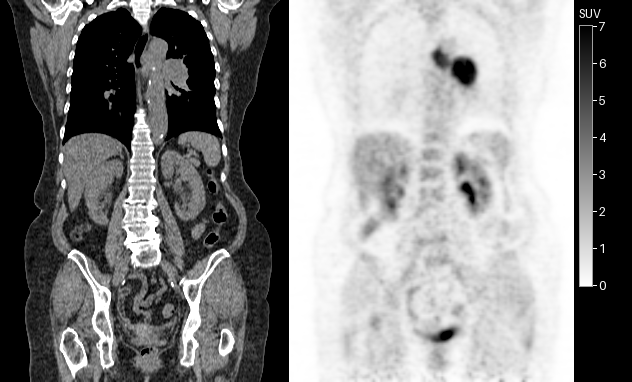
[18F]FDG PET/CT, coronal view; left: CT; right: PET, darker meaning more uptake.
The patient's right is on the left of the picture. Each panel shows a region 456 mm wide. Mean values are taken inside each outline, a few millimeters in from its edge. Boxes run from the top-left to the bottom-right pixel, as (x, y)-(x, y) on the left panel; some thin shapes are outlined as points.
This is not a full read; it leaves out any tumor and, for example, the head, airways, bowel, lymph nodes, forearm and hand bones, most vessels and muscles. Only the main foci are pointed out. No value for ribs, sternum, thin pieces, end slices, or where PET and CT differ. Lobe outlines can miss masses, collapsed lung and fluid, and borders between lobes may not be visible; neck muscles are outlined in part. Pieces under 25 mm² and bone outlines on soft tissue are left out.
The plane lies in the back part of the trunk.
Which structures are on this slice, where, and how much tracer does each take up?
Structures:
- Right adrenal gland: (118, 150)-(122, 158)
- Left kidney: (161, 150)-(204, 220); SUVmean 2.9
- Right kidney: (84, 159)-(122, 224); SUVmean 2.9
- Liver: (63, 133)-(120, 209); SUVmean 2.2
- Left lower lobe: (165, 79)-(221, 139); SUVmean 0.7
- Right lower lobe: (62, 66)-(134, 149); SUVmean 0.7
- Left upper lobe: (150, 7)-(214, 85); SUVmean 0.5
- Right upper lobe: (72, 9)-(141, 80); SUVmean 0.6
- Pancreas: (189, 157)-(199, 166)
- Spleen: (177, 131)-(219, 166); SUVmean 1.7
- Aorta: (146, 39)-(167, 143); SUVmean 1.7
- Left iliac vein: (162, 260)-(174, 272)
- Right iliac vein: (114, 257)-(128, 284); SUVmean 1.9
- Portal and splenic vein: (187, 152)-(197, 154)
- Pulmonary artery: (166, 62)-(179, 68)
- Left gluteus maximus: (217, 378)-(225, 381)
- Left gluteus medius: (206, 258)-(243, 327); SUVmean 1.4
- Right gluteus medius: (53, 260)-(82, 330); SUVmean 1.1
- Right gluteus minimus: (71, 285)-(94, 327); SUVmean 1.5
- Left psoas: (156, 185)-(181, 259); SUVmean 1.0
- Left iliacus: (189, 257)-(207, 276); SUVmean 0.8
- Right psoas: (106, 185)-(125, 265); SUVmean 0.9
- Right iliopsoas: (88, 258)-(109, 284); SUVmean 0.8
- Left ilium and ischium: outline (217, 249) (224, 249) (228, 256) (222, 257) (217, 262) (200, 285) (197, 305) (199, 325) (192, 333) (197, 345) (194, 348) (192, 364) (184, 366) (181, 364) (182, 356) (184, 355) (182, 330) (189, 317) (190, 305) (187, 298) (184, 297) (182, 281) (184, 279) (197, 279) (204, 271) (208, 258); SUVmean 1.4
- Right hip bone: outline (72, 249) (82, 253) (86, 258) (87, 267) (92, 276) (100, 285) (106, 286) (109, 290) (110, 295) (106, 312) (108, 313) (108, 321) (113, 333) (113, 340) (110, 345) (110, 357) (113, 360) (113, 364) (106, 368) (105, 366) (103, 368) (101, 364) (100, 350) (96, 347) (100, 337) (93, 327) (93, 315) (95, 314) (93, 286) (88, 282) (78, 264) (71, 257) (68, 257) (68, 253); SUVmean 1.4
- Sacrum: (132, 255)-(160, 267); SUVmean 2.2
- Right clavicle: (85, 0)-(92, 3)
- Left femur: (218, 328)-(233, 357); SUVmean 0.8
- Right femur: (60, 328)-(86, 375); SUVmean 0.9
- Left humerus: (218, 0)-(242, 8); SUVmean 0.9
- Right humerus: (41, 0)-(64, 12); SUVmean 1.0
- Left scapula: (218, 2)-(228, 14) and (203, 0)-(208, 3)
- Right scapula: (51, 0)-(81, 25); SUVmean 1.3
- Vertebrae (parts of 11 levels): (130, 0)-(150, 12) and (134, 13)-(149, 23) and (139, 110)-(143, 111) and (134, 114)-(147, 126) and (131, 129)-(151, 143) and (130, 146)-(153, 162) and (128, 165)-(155, 181) and (124, 185)-(155, 203) and (123, 204)-(157, 222) and (123, 223)-(157, 242) and (126, 238)-(160, 256); SUVmean 1.8
- Right ribs: (107, 0)-(124, 8) and (88, 15)-(95, 20) and (79, 22)-(83, 29) and (72, 36)-(77, 44) and (69, 51)-(73, 59) and (67, 67)-(72, 76) and (67, 84)-(70, 93) and (64, 103)-(68, 113) and (60, 125)-(63, 136) and (59, 152)-(61, 162) and (62, 178)-(64, 186)
- Left ribs: (151, 0)-(174, 5) and (189, 11)-(196, 18) and (201, 21)-(205, 25) and (206, 32)-(211, 40) and (211, 47)-(214, 55) and (215, 62)-(218, 70) and (214, 79)-(218, 89) and (214, 97)-(218, 106) and (217, 118)-(222, 130) and (222, 144)-(226, 154) and (222, 172)-(224, 181)
On PET there is increased uptake at (168, 159)-(175, 173), (170, 182)-(186, 207) and (190, 178)-(196, 184), in or next to the left kidney (brightest of these: peak above SUV 7, the top of the scale). Increased uptake in or close to the right kidney lies at (94, 178)-(101, 184), (97, 198)-(105, 209) and (109, 189)-(112, 194); highest among them: peak SUV 5.3 in this picture.
Increased uptake in the chest, left of the midline, next to the aorta covers (142, 49)-(187, 87) (peak above SUV 7, the top of the scale).
Further areas of uptake in the abdomen or pelvis: (142, 328)-(166, 342); peak above SUV 7, the top of the scale.